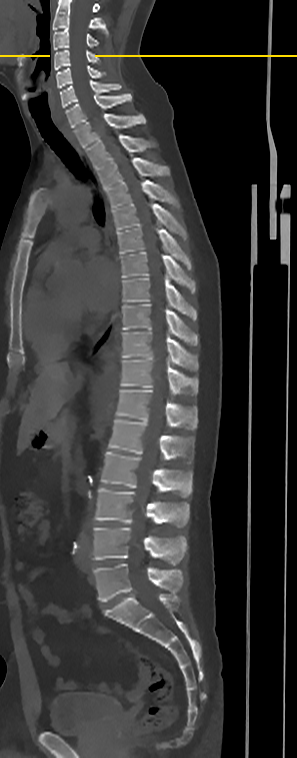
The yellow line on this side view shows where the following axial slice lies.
Level: C4.
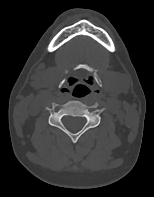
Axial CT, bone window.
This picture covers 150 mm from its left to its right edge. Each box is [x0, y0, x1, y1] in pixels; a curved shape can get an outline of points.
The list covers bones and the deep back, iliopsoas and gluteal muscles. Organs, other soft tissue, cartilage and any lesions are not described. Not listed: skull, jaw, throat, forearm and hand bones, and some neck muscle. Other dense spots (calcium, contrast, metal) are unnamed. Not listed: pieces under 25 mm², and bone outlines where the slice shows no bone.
| Structure | Location |
|---|---|
| C4 vertebra | [45, 100, 105, 145] |